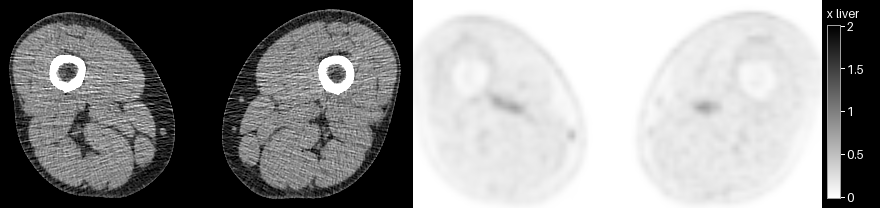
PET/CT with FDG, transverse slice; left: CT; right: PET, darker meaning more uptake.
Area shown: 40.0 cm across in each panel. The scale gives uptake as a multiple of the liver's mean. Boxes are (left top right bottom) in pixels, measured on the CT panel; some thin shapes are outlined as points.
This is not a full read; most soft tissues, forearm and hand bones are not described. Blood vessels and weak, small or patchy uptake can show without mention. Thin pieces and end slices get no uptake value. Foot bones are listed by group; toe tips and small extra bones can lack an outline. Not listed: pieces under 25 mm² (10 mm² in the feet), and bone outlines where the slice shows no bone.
The slice passes through the thighs.
Structures:
- Left femur: (318 55 354 94); about 0.1 x liver
- Right femur: (49 55 85 92); about 0.1 x liver